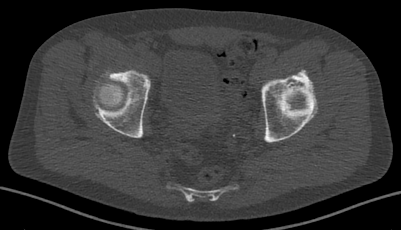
Transverse CT slice, bone window.
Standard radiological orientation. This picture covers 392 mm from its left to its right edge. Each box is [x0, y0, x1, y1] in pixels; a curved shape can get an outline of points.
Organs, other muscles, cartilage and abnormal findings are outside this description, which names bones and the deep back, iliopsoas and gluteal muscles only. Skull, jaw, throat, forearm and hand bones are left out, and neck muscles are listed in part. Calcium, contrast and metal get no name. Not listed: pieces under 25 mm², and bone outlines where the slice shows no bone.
The slice passes through the pelvis.
On this slice:
- Left iliac bone and acetabulum: [261, 70, 317, 143]
- Right iliac bone and acetabulum: [93, 70, 149, 138]
- Sacrum: [166, 184, 239, 201]
- Right femur: [93, 84, 123, 106]
- Left gluteus maximus: [238, 137, 366, 203]
- Right gluteus maximus: [38, 127, 171, 201]
- Left gluteus medius: [318, 67, 366, 147]
- Right gluteus medius: [38, 59, 77, 136]
- Left gluteus minimus: outline 329,68 334,70 332,83 337,93 334,113 317,135 298,140 320,110 329,86
- Right gluteus minimus: outline 75,68 78,68 78,84 83,98 106,130 87,123 73,107 67,85
- Left iliopsoas muscle: [267, 42, 319, 75]
- Right iliopsoas muscle: [92, 37, 143, 69]